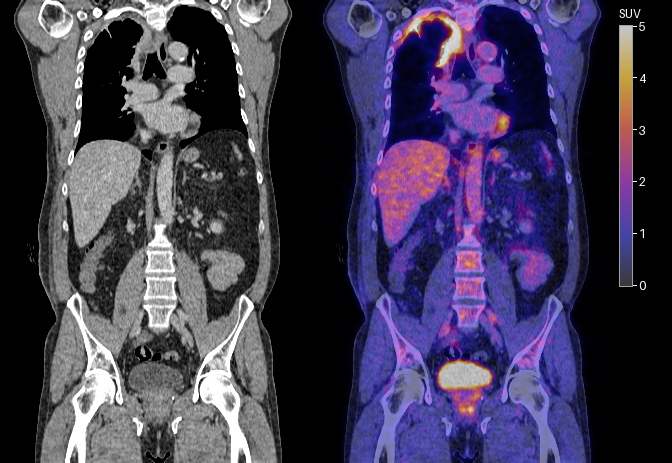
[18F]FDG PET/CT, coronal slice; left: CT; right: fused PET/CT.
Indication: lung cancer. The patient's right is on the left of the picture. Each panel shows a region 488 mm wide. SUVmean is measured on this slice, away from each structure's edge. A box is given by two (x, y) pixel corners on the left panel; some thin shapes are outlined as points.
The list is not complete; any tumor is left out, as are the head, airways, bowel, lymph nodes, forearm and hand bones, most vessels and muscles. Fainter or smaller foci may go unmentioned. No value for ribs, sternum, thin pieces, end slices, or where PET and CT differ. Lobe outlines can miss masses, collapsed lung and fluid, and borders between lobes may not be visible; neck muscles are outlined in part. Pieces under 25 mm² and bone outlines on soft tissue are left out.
The plane lies in the middle of the trunk.
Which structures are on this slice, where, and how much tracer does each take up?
On this slice:
- Left adrenal gland: (181, 171)-(188, 185)
- Right adrenal gland: (131, 172)-(140, 192)
- Urinary bladder: (129, 358)-(181, 387); peak above SUV 5, the top of the scale
- Left kidney: (210, 219)-(222, 231)
- Liver: (69, 141)-(140, 246); SUVmean 2.4
- Left lower lobe: outline (192, 109) (204, 114) (215, 114) (222, 111) (239, 112) (246, 136) (236, 128) (223, 126) (222, 128) (214, 128) (203, 132) (181, 147) (182, 141) (192, 139) (198, 134) (203, 121) (202, 116); SUVmean 0.4
- Right lower lobe: outline (129, 122) (133, 124) (133, 130) (126, 140) (99, 138) (98, 140) (85, 141) (75, 151) (79, 139) (82, 139) (85, 135) (104, 127) (128, 124) and (142, 150)-(150, 158); SUVmean 0.5
- Right middle lobe: (79, 103)-(133, 138); SUVmean 0.6
- Left upper lobe: (167, 6)-(239, 113); SUVmean 0.4
- Right upper lobe: (82, 32)-(131, 117); SUVmean 0.4
- Pancreas: (207, 174)-(222, 181)
- Spleen: (232, 144)-(241, 160)
- Stomach: (182, 148)-(198, 162); SUVmean 2.3
- Myocardium: (183, 116)-(197, 134); peak SUV 4.6 in this picture
- Left atrium: (142, 99)-(184, 132); SUVmean 1.6
- Aorta: (156, 152)-(173, 222) and (168, 43)-(187, 59); SUVmean 2.0
- Left iliac artery: (177, 309)-(185, 320)
- Left iliac vein: outline (170, 313) (175, 313) (190, 332) (192, 346) (188, 344) (181, 332) (171, 323) (169, 320); SUVmean 1.4
- Right iliac vein: (129, 309)-(143, 336); SUVmean 1.8
- Inferior vena cava: (140, 131)-(150, 143)
- Portal and splenic vein: (201, 172)-(207, 177)
- Pulmonary artery: (127, 84)-(157, 104) and (169, 67)-(192, 81); SUVmean 1.7
- Left gluteus medius: (245, 313)-(263, 383); SUVmean 1.0
- Right gluteus medius: (50, 309)-(73, 389); SUVmean 1.0
- Left gluteus minimus: (232, 332)-(246, 387); SUVmean 1.0
- Right gluteus minimus: (67, 324)-(86, 387); SUVmean 0.9
- Left iliopsoas: (178, 253)-(238, 353); SUVmean 0.9
- Right iliopsoas: (83, 253)-(141, 351); SUVmean 1.0
- Left ilium and acetabulum: outline (242, 294) (250, 300) (252, 308) (239, 328) (229, 356) (228, 370) (230, 376) (228, 378) (215, 376) (206, 381) (201, 386) (201, 398) (198, 393) (197, 400) (193, 402) (193, 390) (195, 389) (198, 371) (208, 352) (214, 349) (232, 331) (238, 318) (239, 302); SUVmean 1.2
- Left inferior pubic (ischiopubic) ramus: (171, 416)-(180, 432)
- Right ilium and acetabulum: outline (74, 292) (77, 292) (80, 298) (81, 312) (87, 329) (97, 337) (112, 356) (117, 378) (119, 379) (120, 404) (117, 402) (116, 394) (113, 393) (107, 381) (97, 376) (88, 378) (85, 374) (87, 370) (85, 339) (78, 322) (67, 305); SUVmean 1.1
- Right inferior pubic (ischiopubic) ramus: (132, 418)-(141, 434)
- Left clavicle: (210, 0)-(217, 3)
- Right clavicle: (93, 7)-(100, 16)
- Left femur: (199, 373)-(250, 462); SUVmean 0.6
- Right femur: (65, 373)-(114, 462); SUVmean 0.6
- Left humerus: (237, 0)-(269, 23); SUVmean 0.4
- Right humerus: (38, 0)-(72, 36); SUVmean 0.4
- Left scapula: (221, 0)-(230, 8) and (240, 19)-(250, 25)
- Right scapula: (77, 11)-(85, 18)
- Vertebrae (parts of 7 levels): (134, 0)-(156, 8) and (146, 6)-(166, 23) and (153, 22)-(164, 29) and (148, 225)-(170, 246) and (145, 251)-(173, 271) and (144, 277)-(176, 299) and (144, 306)-(174, 327); SUVmean 2.2
- Right ribs: (104, 7)-(130, 18) and (139, 11)-(142, 14) and (84, 30)-(91, 40) and (78, 47)-(84, 57) and (77, 62)-(82, 72) and (75, 77)-(81, 87) and (76, 96)-(81, 108) and (74, 120)-(79, 136) and (68, 150)-(72, 164) and (62, 184)-(66, 194) and (63, 221)-(67, 230)
- Left ribs: outline (173, 0) (192, 0) (194, 3) (188, 3) (187, 5) (186, 3) (179, 3) (178, 5) (170, 6) (167, 10) (167, 6) and (212, 9)-(220, 18) and (224, 24)-(231, 33) and (231, 43)-(238, 53) and (236, 64)-(241, 74) and (239, 84)-(244, 96) and (240, 109)-(246, 123) and (248, 139)-(253, 151) and (257, 172)-(261, 181) and (259, 219)-(263, 231)
Increased uptake in the chest, right of the midline, next to the right upper lobe covers (91, 13)-(153, 66) (peak above SUV 5, the top of the scale).
Further areas of uptake in the abdomen or pelvis: (159, 407)-(162, 411); peak above SUV 5, the top of the scale.